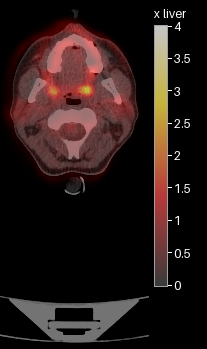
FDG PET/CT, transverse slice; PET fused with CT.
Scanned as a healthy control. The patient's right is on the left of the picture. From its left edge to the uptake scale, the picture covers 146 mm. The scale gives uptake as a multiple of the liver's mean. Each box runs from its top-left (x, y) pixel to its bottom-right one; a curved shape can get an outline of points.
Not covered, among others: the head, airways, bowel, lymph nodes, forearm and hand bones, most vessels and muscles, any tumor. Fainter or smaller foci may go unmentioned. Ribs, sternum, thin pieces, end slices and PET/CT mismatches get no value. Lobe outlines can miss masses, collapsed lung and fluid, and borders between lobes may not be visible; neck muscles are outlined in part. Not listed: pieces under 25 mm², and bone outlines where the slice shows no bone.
Level of the upper cervical spine.
The cervical vertebra is at (53, 109) to (95, 131) and (66, 140) to (81, 158), mean uptake 0.6 times the liver's.
Focal uptake at the level of the upper neck, left of the midline, in front of the spine, at (76, 83) to (93, 95): peak uptake 2.8 times the liver's mean. There is a focus of increased uptake at the level of the upper neck, right of the midline, in front of the spine (peak uptake 2.2 times the liver's mean), at (48, 84) to (60, 97).